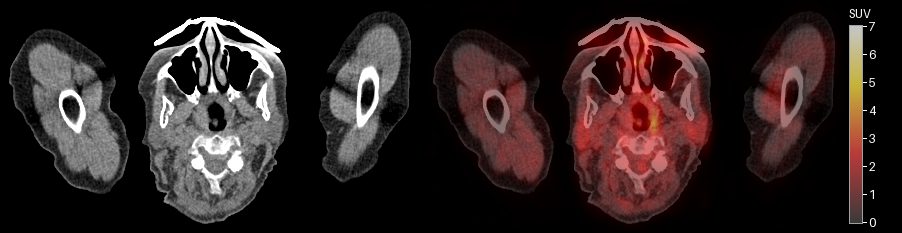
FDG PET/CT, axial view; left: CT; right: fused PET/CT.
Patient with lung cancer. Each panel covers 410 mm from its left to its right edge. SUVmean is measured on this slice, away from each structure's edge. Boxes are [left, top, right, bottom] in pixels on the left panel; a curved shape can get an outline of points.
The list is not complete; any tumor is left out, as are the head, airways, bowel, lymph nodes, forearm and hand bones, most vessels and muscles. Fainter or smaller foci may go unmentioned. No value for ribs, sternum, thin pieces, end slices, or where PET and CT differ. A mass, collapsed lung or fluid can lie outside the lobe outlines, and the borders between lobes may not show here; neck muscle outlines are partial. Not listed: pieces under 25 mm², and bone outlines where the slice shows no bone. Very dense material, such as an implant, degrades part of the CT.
Level of the upper cervical spine.
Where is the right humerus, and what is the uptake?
At [59, 88, 85, 133]; SUVmean about 0.5.
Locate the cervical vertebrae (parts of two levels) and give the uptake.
At [189, 135, 240, 157] and outline 198,155 200,155 200,157 204,161 202,166 207,170 209,174 219,175 223,170 225,169 227,170 222,175 219,182 217,183 217,185 219,186 220,189 220,193 212,193 211,183 209,182 209,178 206,177 205,172 203,171 203,167 201,166 200,168 195,168 192,165 192,160 194,158 196,158 and [229, 157, 242, 171]; SUVmean about 1.7.
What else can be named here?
Left humerus: [356, 64, 378, 128]; SUVmean about 0.7
Focal uptake at the level of the upper neck, near the midline, in front of the spine, at [208, 91, 235, 136]: peak SUV 3.9 in this picture. There is a focus of increased uptake at the level of the upper neck, over 4 cm in front of the spine, near the midline (peak SUV 3.2 in this picture), at [207, 34, 224, 46]. A focus of increased uptake lies at the level of the upper neck, over 4 cm in front of the spine, near the midline, at [204, 49, 222, 67]; peak SUV 3.2 in this picture. Focal uptake at the level of the upper neck, over 4 cm in front of the spine, left of the midline, at [244, 37, 252, 43]: peak SUV 2.8 in this picture. There is a focus of increased uptake at the level of the upper neck, near the midline, in front of the spine (peak SUV 2.8 in this picture), at [205, 114, 215, 125]. A focus of increased uptake lies at the level of the upper neck, far right of the midline, at [155, 139, 160, 143]; peak SUV 2.6 in this picture.